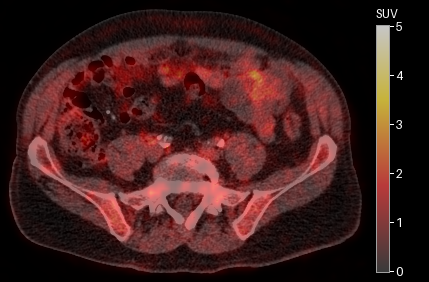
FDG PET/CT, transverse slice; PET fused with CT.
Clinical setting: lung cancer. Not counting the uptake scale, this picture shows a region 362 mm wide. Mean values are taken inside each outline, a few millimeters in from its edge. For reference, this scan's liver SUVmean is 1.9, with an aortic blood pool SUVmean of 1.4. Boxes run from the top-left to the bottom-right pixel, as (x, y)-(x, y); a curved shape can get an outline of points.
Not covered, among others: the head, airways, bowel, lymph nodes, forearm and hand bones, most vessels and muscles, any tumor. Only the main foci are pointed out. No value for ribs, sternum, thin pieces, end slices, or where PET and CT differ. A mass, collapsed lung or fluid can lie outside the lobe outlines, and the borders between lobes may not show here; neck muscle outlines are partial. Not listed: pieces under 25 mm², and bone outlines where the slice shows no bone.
Pelvic level.
The left iliac artery is at (212, 138)-(224, 146). Right iliac artery at (154, 135)-(171, 146). Left iliac vein at (202, 144)-(219, 158). Right iliac vein (146, 143)-(161, 162): SUVmean 1.1, below the liver. The left deep back muscles are at (191, 220)-(233, 251), SUVmean 0.7. Right deep back muscles, (134, 216)-(179, 251), SUVmean 0.7. Left gluteus medius outline (326, 166) (333, 166) (333, 175) (321, 194) (273, 222) (262, 223) (266, 210) (279, 198): SUVmean 0.6. The right gluteus medius is at outline (43, 179) (64, 187) (91, 204) (101, 213) (104, 225) (95, 225) (52, 200) (42, 188), SUVmean 0.6. Left psoas, (225, 133)-(262, 175), SUVmean 1.0. The left iliacus is at outline (313, 143) (315, 151) (310, 163) (299, 174) (270, 188) (256, 186) (276, 170) (301, 161), SUVmean 0.8. The right psoas is at (106, 136)-(144, 175), SUVmean 0.9. Right iliacus, (66, 175)-(111, 189), SUVmean 0.6. Left ilium, outline (323, 133) (335, 143) (332, 160) (271, 200) (253, 232) (244, 240) (239, 239) (232, 223) (242, 214) (254, 190) (278, 189) (304, 172) (313, 160), SUVmean 1.5. Right ilium, outline (37, 135) (45, 139) (54, 166) (69, 181) (94, 192) (113, 192) (131, 230) (127, 239) (122, 242) (112, 234) (103, 213) (84, 195) (32, 165) (28, 149), SUVmean 1.4. Sacrum, outline (160, 173) (176, 179) (216, 179) (219, 186) (248, 194) (235, 205) (220, 203) (215, 211) (203, 209) (191, 228) (177, 223) (164, 208) (151, 211) (145, 205) (137, 209) (120, 200) (119, 193) (142, 190) (150, 186), SUVmean 1.3. The vertebra is at (171, 155)-(218, 178) and (206, 210)-(216, 214).